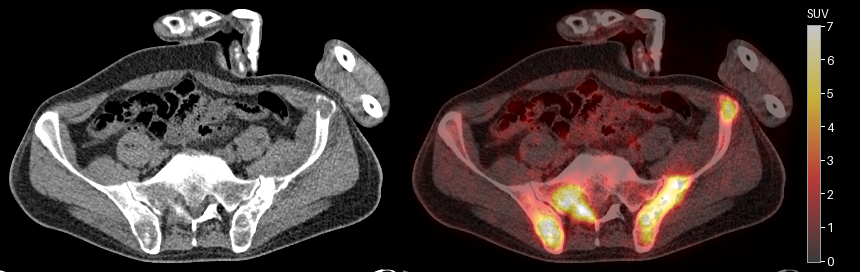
[18F]FDG PET/CT, axial view; left: CT; right: fused PET/CT.
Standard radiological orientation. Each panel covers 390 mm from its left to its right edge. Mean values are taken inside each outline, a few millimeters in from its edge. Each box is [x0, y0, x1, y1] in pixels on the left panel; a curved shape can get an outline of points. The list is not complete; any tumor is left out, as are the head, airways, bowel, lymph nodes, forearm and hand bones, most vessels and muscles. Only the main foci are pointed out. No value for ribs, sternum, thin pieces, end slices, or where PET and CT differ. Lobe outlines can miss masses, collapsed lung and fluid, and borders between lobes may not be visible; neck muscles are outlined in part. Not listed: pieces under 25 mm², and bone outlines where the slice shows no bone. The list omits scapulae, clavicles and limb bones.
Pelvic level.
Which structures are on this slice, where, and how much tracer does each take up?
Outlined structures:
- Right iliac artery: [150, 138, 162, 147]
- Left iliac vein: [215, 148, 237, 162]
- Right iliac vein: [150, 148, 163, 165]
- Left deep back muscles: [200, 222, 226, 247]; SUVmean 0.7
- Right deep back muscles: [164, 220, 189, 248]; SUVmean 0.9
- Left gluteus maximus: outline 320,203 325,207 319,213 266,241 258,241 258,234 263,229; SUVmean 0.5
- Right gluteus maximus: outline 70,208 82,209 101,220 115,223 131,235 134,244 124,244 106,231 79,221 70,214; SUVmean 0.7
- Left gluteus medius: outline 338,128 345,129 351,141 356,163 351,182 340,190 295,205 276,221 264,222 273,205 326,157; SUVmean 0.7
- Right gluteus medius: outline 33,145 40,146 64,174 112,203 122,212 125,221 106,219 88,208 39,191 32,184 29,173; SUVmean 0.6
- Left iliopsoas: [236, 106, 317, 173]; SUVmean 0.7
- Right iliopsoas: [84, 132, 151, 182] and [64, 138, 75, 162]; SUVmean 0.7
- Left hip bone: outline 317,95 334,103 322,151 280,189 262,212 248,247 243,251 233,250 230,241 233,215 255,196 261,175 277,177 292,171 309,156 317,142; overlapped by the focus
- Right hip bone: outline 47,111 57,111 58,136 63,151 79,172 104,185 122,185 129,181 132,199 149,209 159,223 157,253 143,250 126,215 111,197 53,156 35,131 36,123; SUVmean 1.7 outside the focus
- Sacrum: [129, 154, 259, 230]; SUVmean 1.5 outside the focus
A focus of increased uptake lies at the edge of the sacrum, at [150, 186, 192, 221]; peak above SUV 7, the top of the scale. An area of increased uptake lies in the left hip bone, covering [236, 176, 285, 241]; peak above SUV 7, the top of the scale. A focus of increased uptake lies in the right hip bone, at [133, 214, 159, 248]; peak above SUV 7, the top of the scale. There is a focus of increased uptake in the left hip bone (peak SUV 6.0 in this picture), at [319, 100, 332, 120].